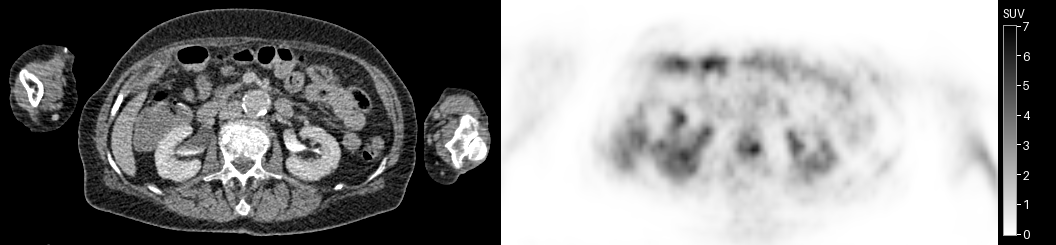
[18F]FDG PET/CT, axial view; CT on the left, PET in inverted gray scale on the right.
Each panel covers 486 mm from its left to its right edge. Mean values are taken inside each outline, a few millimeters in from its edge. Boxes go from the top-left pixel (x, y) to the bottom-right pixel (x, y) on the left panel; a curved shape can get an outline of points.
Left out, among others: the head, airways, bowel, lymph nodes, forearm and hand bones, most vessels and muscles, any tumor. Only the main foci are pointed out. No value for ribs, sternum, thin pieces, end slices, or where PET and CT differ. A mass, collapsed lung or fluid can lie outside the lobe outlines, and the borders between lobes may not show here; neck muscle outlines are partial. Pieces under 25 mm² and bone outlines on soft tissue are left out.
Abdominal level.
Left kidney, (286, 126) to (340, 180), mean SUV 2.7, similar to the liver. Right kidney (155, 124) to (200, 180) and (187, 147) to (200, 152): mean SUV 3.5, above the liver. The liver is at (112, 96) to (143, 175), mean SUV 2.5. Pancreas at (215, 84) to (239, 95). The aorta is at (243, 89) to (271, 117), mean SUV 2.1, below the liver. The IVC is at (220, 101) to (240, 118), mean SUV 1.5, below the liver. The left paraspinal muscles are at (252, 181) to (314, 218), mean SUV 0.7. The right paraspinal muscles are at (172, 184) to (237, 218), mean SUV 0.5. Left psoas muscle at (269, 141) to (280, 169). Right psoas muscle: (204, 141) to (217, 171). Left humerus (446, 114) to (478, 166): mean SUV 0.8. Right humerus, (20, 69) to (43, 106), mean SUV 0.5. The vertebrae (parts of two levels) are at (204, 124) to (274, 185) and (236, 199) to (248, 214), mean SUV 1.4 outside the focus. Right ribs at (113, 95) to (122, 112) and (107, 153) to (118, 172) and (149, 186) to (160, 192). Left rib at (370, 158) to (386, 178).
On PET there is increased uptake at (289, 133) to (300, 152), in or next to the left kidney (SUV up to 4.7 here). On PET there is increased uptake at (158, 142) to (163, 148), (167, 128) to (208, 171) and (174, 112) to (183, 126), in or next to the right kidney (brightest of these: SUV up to 5.5 here).
A focus of increased uptake lies in the spine, at (239, 143) to (258, 155); SUV up to 6.1 here.
Further areas of uptake in the abdomen or pelvis: (200, 58) to (223, 70) and (168, 59) to (186, 69); brightest of these: SUV up to 6.3 here.